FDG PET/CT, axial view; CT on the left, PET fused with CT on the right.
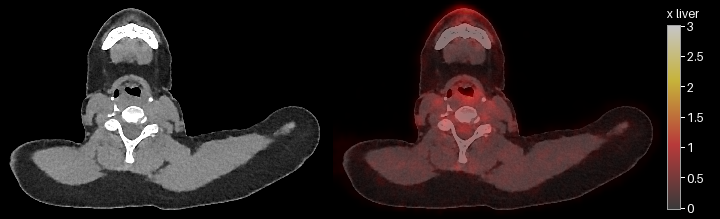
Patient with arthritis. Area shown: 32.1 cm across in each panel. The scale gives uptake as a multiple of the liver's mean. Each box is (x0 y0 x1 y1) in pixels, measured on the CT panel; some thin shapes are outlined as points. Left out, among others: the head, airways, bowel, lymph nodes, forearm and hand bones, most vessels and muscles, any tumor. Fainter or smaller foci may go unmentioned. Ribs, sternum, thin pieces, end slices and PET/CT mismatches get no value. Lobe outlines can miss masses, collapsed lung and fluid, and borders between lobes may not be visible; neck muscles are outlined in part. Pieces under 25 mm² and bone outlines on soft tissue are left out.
Level of the middle cervical spine.
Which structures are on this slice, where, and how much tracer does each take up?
| Structure | Location | Uptake |
|---|---|---|
| left paraspinal muscles (part) | (135 151 157 171) | about 0.3 x liver |
| right paraspinal muscles (part) | (100 149 119 165) | - |
| cervical vertebrae (parts of two levels) | (107 107 115 115) and (123 107 143 117) and outline 144,116 147,124 158,125 157,137 141,141 129,158 121,138 115,130 107,129 106,124 109,121 118,122 123,137 132,142 146,127 145,124 136,123 | - |